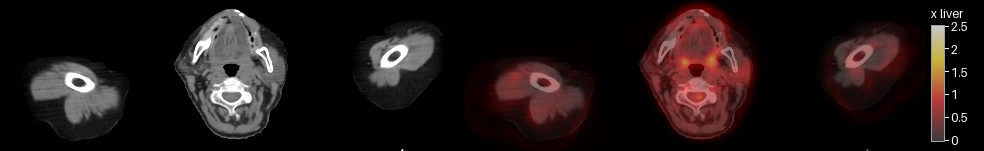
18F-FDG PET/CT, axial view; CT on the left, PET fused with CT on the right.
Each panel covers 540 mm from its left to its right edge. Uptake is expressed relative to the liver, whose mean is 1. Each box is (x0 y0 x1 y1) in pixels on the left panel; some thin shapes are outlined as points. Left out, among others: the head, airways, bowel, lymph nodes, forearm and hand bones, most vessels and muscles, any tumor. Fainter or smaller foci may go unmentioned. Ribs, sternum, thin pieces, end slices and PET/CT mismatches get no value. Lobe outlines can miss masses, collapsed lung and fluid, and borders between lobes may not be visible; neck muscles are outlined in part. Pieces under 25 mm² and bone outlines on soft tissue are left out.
Level of the upper cervical spine.
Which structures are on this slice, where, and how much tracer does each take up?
Structures:
- Left humerus: (381 44 408 66); about 0.4 x liver
- Right humerus: (65 73 93 91); about 0.4 x liver
- Cervical vertebra: (211 79 251 119)